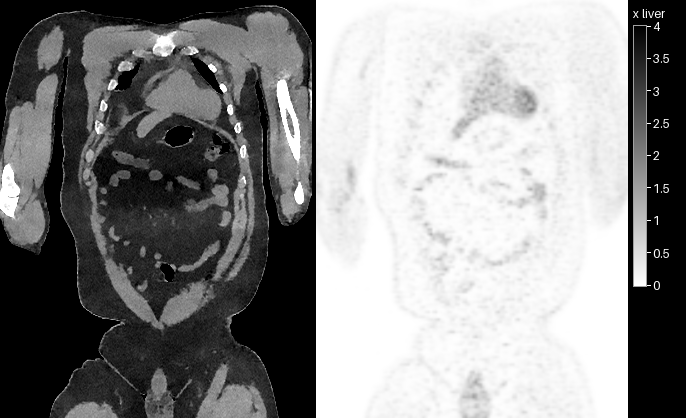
FDG PET/CT, coronal view; CT on the left, PET in inverted gray scale on the right.
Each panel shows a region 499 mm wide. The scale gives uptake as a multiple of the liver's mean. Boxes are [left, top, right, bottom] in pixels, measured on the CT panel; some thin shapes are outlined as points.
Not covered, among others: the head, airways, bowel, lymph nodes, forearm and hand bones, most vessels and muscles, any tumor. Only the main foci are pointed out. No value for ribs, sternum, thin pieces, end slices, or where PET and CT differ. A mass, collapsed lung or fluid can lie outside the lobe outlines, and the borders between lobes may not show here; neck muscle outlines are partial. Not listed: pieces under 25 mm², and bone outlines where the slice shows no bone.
The plane lies in the front part of the trunk.
| Structure | Location | Uptake |
|---|---|---|
| liver | [136, 111, 169, 137] | mean uptake on this slice 1.0 times the whole liver's mean |
| middle lobe of the right lung | [115, 76, 131, 88] | - |
| upper lobe of the left lung | outline 194,58 209,66 221,92 213,87 210,81 197,69 194,64 | - |
| upper lobe of the right lung | [119, 64, 137, 77] | - |
| stomach with its contents | [163, 124, 193, 147] | about 0.2 x liver |
| heart muscle | [194, 89, 220, 119] | - |
| left ventricle | [202, 98, 215, 114] | - |
| right ventricle | [148, 71, 199, 118] | about 0.8 x liver |
| left humerus | [277, 76, 298, 159] and [295, 183, 303, 202] | about 0.2 x liver |
| right humerus | [1, 163, 18, 195] | about 0.2 x liver |
| sternum | [153, 33, 174, 55] | - |
| right ribs | [118, 65, 121, 70] and [108, 80, 117, 89] and [100, 101, 107, 110] and [96, 121, 102, 133] | - |
| left ribs | [188, 46, 196, 54] and [207, 65, 215, 72] and [219, 84, 225, 92] and [227, 105, 231, 114] and [235, 123, 239, 132] and [240, 145, 245, 158] and [242, 178, 245, 183] | - |